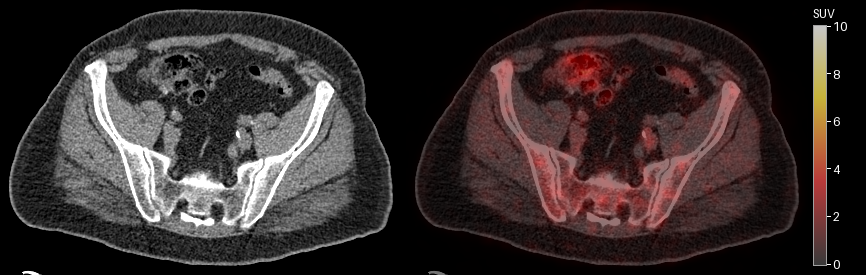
18F-FDG PET/CT, axial slice; left: CT; right: fused PET/CT.
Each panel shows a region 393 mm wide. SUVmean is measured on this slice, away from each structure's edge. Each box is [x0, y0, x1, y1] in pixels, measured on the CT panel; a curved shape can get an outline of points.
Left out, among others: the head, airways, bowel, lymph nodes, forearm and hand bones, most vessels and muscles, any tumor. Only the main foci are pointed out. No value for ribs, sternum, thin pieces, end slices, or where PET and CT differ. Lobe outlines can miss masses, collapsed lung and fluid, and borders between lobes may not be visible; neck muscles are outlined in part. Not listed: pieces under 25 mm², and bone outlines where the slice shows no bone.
Pelvic level.
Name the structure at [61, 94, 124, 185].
Right gluteus medius, SUVmean 0.8.
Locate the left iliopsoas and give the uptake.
At [251, 89, 317, 154]; SUVmean 0.7.
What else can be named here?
Right ilium: outline 97,60 106,64 104,96 110,119 125,138 146,149 143,157 149,167 150,202 157,220 148,220 137,208 121,151 97,117 91,78 85,71 88,64; SUVmean 1.8
Right gluteus maximus: [54, 158, 133, 223]; SUVmean 0.6
Left gluteus medius: outline 339,109 346,112 352,127 349,163 334,176 300,193 279,199 279,187 328,139; SUVmean 0.9
Left ilium: outline 319,81 326,81 334,91 324,107 317,133 290,161 263,214 249,227 244,227 245,209 253,191 254,178 261,168 259,163 286,151 304,131 318,103 316,86; SUVmean 1.6
Left deep back muscles: [211, 226, 226, 234]
Left gluteus minimus: outline 330,101 334,103 335,110 326,136 303,160 294,163 318,133 322,115; SUVmean 0.9
Left gluteus maximus: [264, 183, 349, 230]; SUVmean 0.6
Right iliac vein: [162, 121, 173, 136]
Left iliac vein: [238, 132, 252, 150]
Left iliac artery: [239, 115, 252, 125]
Right iliac artery: [170, 111, 181, 120]
Right deep back muscles: [165, 215, 192, 231]; SUVmean 0.8
Right iliopsoas: [105, 83, 163, 143]; SUVmean 0.7
Sacrum: [145, 151, 260, 225]; SUVmean 1.8
Right gluteus minimus: outline 85,81 89,83 96,117 112,143 108,143 97,133 88,119 82,96 82,84